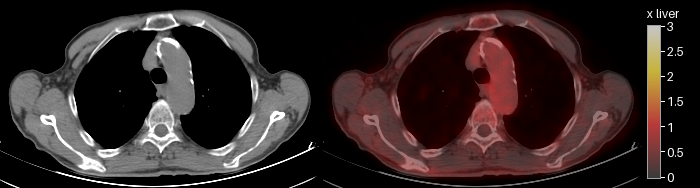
18F-FDG PET/CT, transverse slice; left: CT; right: fused PET/CT.
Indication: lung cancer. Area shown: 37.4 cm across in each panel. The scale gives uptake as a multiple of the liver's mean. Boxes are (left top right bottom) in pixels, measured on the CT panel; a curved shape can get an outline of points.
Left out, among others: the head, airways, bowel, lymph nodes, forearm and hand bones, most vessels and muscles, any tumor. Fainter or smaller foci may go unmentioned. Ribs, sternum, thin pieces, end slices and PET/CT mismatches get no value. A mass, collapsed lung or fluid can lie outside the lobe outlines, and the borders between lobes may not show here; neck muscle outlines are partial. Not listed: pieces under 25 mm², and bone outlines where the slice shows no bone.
Thoracic level.
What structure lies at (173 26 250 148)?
Left upper lobe, mean uptake 0.2 times the liver's.
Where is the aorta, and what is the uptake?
At (159 44 194 113); mean uptake 0.7 times the liver's.
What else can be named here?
Right scapula: outline 43,115 53,115 62,139 75,150 98,160 104,169 81,167 80,157 59,139 52,125 42,122
Sternum: (144 14 177 30)
Right ribs: (89 29 117 59) and (69 96 76 116) and (81 132 93 145) and (99 149 118 156)
Vertebra: (137 102 180 150)
Left ribs: (199 22 228 45) and (251 79 257 101) and (239 116 252 136) and (210 144 232 155)
Left deep back muscles: (164 144 190 160); mean uptake 0.3 times the liver's
Right upper lobe: (74 31 155 148); mean uptake 0.2 times the liver's
Right deep back muscles: (133 144 157 160); mean uptake 0.3 times the liver's
Left scapula: outline 274,111 282,112 283,116 271,123 264,137 254,148 240,157 236,166 225,166 225,163 230,162 257,143 266,130 270,116